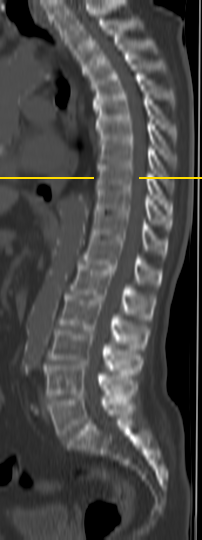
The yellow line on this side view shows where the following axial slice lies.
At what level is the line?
The slice is at T9.
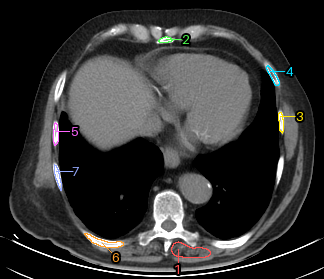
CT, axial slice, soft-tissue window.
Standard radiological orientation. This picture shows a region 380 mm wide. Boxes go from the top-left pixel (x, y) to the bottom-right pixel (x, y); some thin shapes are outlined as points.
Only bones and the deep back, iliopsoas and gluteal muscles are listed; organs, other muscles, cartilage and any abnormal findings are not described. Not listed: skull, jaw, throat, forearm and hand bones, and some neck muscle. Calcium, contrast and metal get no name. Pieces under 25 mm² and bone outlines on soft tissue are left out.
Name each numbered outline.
1: left paraspinal muscles
2: sternum
3: left rib 7
4: left rib 6
5: right rib 7
6: right rib 9
7: right rib 8
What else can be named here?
Part of T8: (164, 240) to (170, 250)
T9: (139, 192) to (195, 246)
Left rib 8: (276, 158) to (283, 184)
Left rib 9: (212, 235) to (249, 247)
Right rib 6: (55, 74) to (64, 101)
Right paraspinal muscles: (124, 241) to (161, 257)